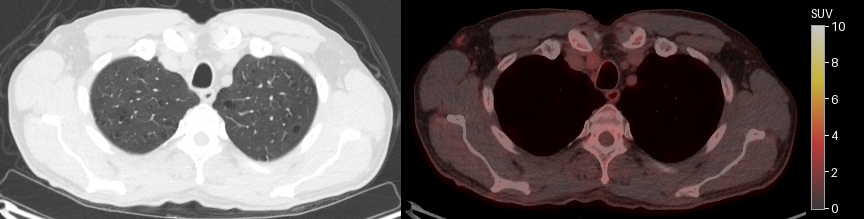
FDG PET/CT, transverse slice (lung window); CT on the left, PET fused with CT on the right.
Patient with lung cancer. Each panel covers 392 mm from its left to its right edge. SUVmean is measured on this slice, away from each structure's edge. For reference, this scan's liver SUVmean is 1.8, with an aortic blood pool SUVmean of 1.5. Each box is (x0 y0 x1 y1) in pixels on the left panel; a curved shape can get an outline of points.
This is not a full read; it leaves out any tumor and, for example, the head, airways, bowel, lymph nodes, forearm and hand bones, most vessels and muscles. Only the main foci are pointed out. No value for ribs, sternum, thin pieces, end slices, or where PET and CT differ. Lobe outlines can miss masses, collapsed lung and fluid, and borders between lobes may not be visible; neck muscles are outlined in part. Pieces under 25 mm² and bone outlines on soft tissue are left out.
Thoracic level.
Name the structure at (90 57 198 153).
Right upper lobe, SUVmean 0.3, well below the liver.
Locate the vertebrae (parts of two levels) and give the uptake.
At (186 104 217 121) and outline 199,124 216,125 216,137 222,148 202,163 200,182 191,155 173,146 186,135 188,125; SUVmean 1.4.
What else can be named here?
Left deep back muscles: (205 155 236 184); SUVmean 0.8
Left clavicle: (218 27 240 48); SUVmean 1.2
Left scapula: outline 346,129 359,134 342,143 332,162 318,173 299,182 291,196 272,194 275,188 295,183 327,162 336,153 341,134
Right deep back muscles: (160 153 193 182); SUVmean 0.8
Right ribs: (128 41 153 59) and (92 55 109 72) and (79 89 88 113) and (174 121 184 136) and (88 128 111 153)
Left ribs: (250 39 271 56) and (284 50 303 64) and (316 79 326 102) and (219 124 226 137) and (301 127 319 151)
Right clavicle: (163 29 186 51); SUVmean 1.4
Left upper lobe: (212 54 317 161); SUVmean 0.3, well below the liver
Right scapula: outline 45,114 59,118 63,142 95,177 119,181 123,184 123,191 104,187 87,190 88,176 83,166 63,147 57,127 42,119